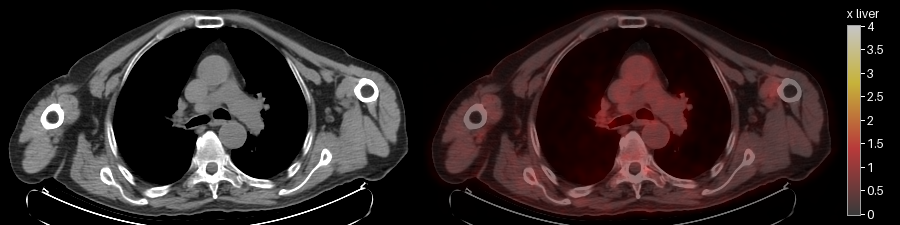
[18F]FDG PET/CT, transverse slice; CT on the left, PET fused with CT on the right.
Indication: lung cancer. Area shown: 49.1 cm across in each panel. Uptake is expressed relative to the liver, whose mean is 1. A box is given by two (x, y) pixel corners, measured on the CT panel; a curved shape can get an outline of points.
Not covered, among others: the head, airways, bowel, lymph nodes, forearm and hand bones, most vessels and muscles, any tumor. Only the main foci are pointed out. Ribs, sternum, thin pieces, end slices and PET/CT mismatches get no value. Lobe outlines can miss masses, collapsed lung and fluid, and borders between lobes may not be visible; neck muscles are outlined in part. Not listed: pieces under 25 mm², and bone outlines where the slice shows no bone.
Chest.
Lower lobe of the left lung (231, 134)-(292, 178): about 0.3 x liver. The lower lobe of the right lung is at (133, 133)-(196, 183), about 0.4 x liver. The upper lobe of the left lung is at (220, 28)-(307, 158), about 0.2 x liver. Upper lobe of the right lung, (115, 29)-(217, 167), about 0.2 x liver. The aorta is at (198, 55)-(229, 84) and (218, 120)-(247, 148), about 0.7 x liver. Pulmonary artery (194, 81)-(259, 127): about 0.7 x liver. Left paraspinal muscles: (219, 183)-(242, 196). The right paraspinal muscles are at (181, 184)-(209, 199), about 0.3 x liver. Left humerus (354, 78)-(377, 101): about 0.2 x liver. Right humerus (41, 104)-(63, 128): about 0.2 x liver. Left scapula: outline (324, 149) (329, 150) (331, 153) (329, 161) (315, 169) (303, 184) (296, 189) (280, 193) (283, 189) (289, 190) (298, 186) (317, 165). Right scapula: outline (104, 167) (109, 169) (114, 181) (127, 197) (133, 200) (145, 198) (147, 201) (145, 203) (132, 202) (122, 196) (116, 186) (104, 182) (100, 175). Sternum at (196, 16)-(223, 27). The vertebrae (parts of two levels) are at (204, 132)-(219, 143) and (186, 139)-(240, 187) and (209, 182)-(217, 197). Right ribs: (122, 44)-(149, 82) and (108, 126)-(116, 155) and (119, 166)-(133, 183) and (147, 186)-(168, 196). The left ribs are at (289, 61)-(309, 101) and (303, 133)-(311, 154) and (227, 158)-(246, 177) and (288, 163)-(299, 177) and (249, 178)-(271, 187).